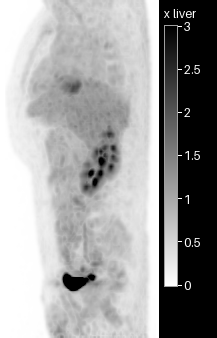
MIP of an FDG PET scan, lateral view, front of the body on the left, from the shoulders to the upper thighs; darker means more uptake.
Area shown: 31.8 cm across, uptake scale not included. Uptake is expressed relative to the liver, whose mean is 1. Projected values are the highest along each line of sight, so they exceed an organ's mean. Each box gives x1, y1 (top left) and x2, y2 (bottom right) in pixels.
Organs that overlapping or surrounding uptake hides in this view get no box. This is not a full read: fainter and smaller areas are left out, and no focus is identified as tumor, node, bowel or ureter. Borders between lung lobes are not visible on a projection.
[{"structure": "heart", "location": "x1=26 y1=59 x2=93 y2=108", "uptake": "peak uptake 2.1 times the liver's mean"}, {"structure": "liver", "location": "x1=25 y1=73 x2=131 y2=165", "uptake": "projected value about 1.1 x the liver's mean"}, {"structure": "urinary bladder", "location": "x1=61 y1=269 x2=100 y2=293", "uptake": "peak above 3 times the liver's mean, the top of the scale"}, {"structure": "kidney region", "location": "x1=74 y1=120 x2=123 y2=203", "uptake": "peak above 3 times the liver's mean, the top of the scale"}]